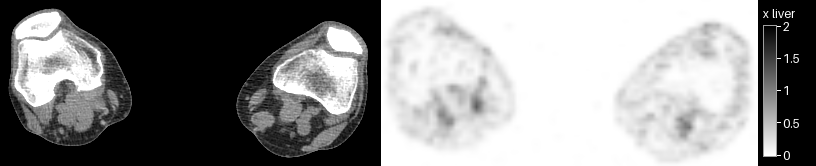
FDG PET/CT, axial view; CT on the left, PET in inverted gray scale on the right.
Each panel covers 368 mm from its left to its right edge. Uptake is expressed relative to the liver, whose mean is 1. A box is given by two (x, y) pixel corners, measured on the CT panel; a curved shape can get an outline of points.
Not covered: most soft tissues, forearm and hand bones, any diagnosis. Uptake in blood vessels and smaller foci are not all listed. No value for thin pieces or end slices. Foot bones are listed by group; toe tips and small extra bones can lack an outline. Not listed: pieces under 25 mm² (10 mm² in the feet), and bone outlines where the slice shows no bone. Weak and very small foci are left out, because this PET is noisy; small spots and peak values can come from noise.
Knee region.
Left femur, (273, 49)-(357, 114), mean uptake 0.1 times the liver's. The right femur is at (15, 30)-(102, 106), mean uptake 0.1 times the liver's. Left patella (327, 27)-(361, 53): mean uptake 0.2 times the liver's. Right patella, (16, 12)-(60, 39), mean uptake 0.1 times the liver's.